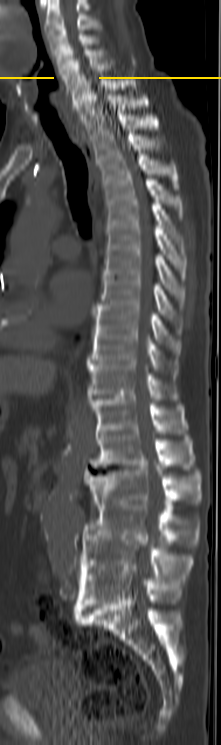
The yellow line on this side view shows where the following axial slice lies.
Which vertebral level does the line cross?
The slice is at C5.
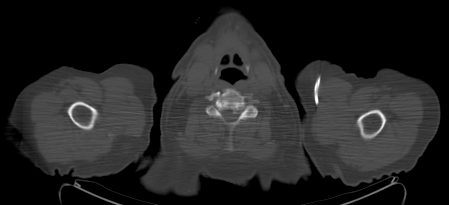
CT, axial slice, bone window.
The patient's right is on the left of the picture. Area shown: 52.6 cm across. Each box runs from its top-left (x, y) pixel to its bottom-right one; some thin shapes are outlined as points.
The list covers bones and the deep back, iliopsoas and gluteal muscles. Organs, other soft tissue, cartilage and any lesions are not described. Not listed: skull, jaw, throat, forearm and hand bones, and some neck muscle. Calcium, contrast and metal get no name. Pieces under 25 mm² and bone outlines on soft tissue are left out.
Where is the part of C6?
At (231, 106) to (256, 124) and (206, 105) to (222, 116).
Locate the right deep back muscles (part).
At (200, 126) to (220, 147).
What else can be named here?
C5 vertebra: (207, 89) to (258, 108)
Left humerus: (356, 109) to (385, 140)
Right humerus: (68, 101) to (98, 130)
Left deep back muscles (part): (236, 125) to (253, 148)